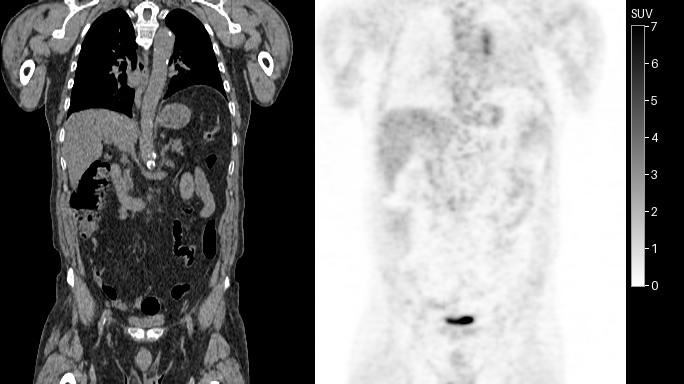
[18F]FDG PET/CT, coronal slice; CT on the left, PET in inverted gray scale on the right.
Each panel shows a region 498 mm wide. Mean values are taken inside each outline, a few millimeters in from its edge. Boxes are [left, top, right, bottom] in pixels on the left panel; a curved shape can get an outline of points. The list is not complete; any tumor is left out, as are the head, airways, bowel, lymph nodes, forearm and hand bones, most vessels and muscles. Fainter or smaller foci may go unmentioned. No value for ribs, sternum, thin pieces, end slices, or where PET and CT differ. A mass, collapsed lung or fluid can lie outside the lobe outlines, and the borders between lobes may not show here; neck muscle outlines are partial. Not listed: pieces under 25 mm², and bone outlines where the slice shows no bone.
The plane lies in the middle of the trunk.
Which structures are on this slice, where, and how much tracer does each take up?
| Structure | Location | Uptake |
|---|---|---|
| left adrenal gland | [161, 150, 173, 166] | - |
| liver | [63, 109, 129, 186] and [131, 122, 137, 143] | SUVmean 1.9 |
| left lower lobe | outline 176,39 197,66 211,71 218,71 224,95 210,85 198,83 197,85 184,87 164,98 171,77 178,72 175,67 181,65 180,61 172,61 169,65 | SUVmean 1.1 outside the focus, below the liver |
| right lower lobe | [68, 45, 136, 117] | SUVmean 0.5, well below the liver |
| right middle lobe | [77, 64, 102, 72] | - |
| left upper lobe | [166, 9, 218, 70] | SUVmean 0.7, well below the liver |
| right upper lobe | [76, 9, 135, 72] | SUVmean 0.4, well below the liver |
| pancreas | [123, 169, 132, 186] and [170, 139, 182, 153] | SUVmean 0.9, below the liver |
| stomach | [158, 103, 190, 128] | SUVmean 1.7, similar to the liver |
| left atrium | [131, 73, 143, 83] | - |
| aorta | [141, 28, 174, 168] and [147, 172, 151, 177] | SUVmean 1.6 away from the focus, below the liver |
| left external iliac or femoral artery | [185, 315, 191, 332] | - |
| right external iliac or femoral artery | [98, 309, 109, 331] | - |
| inferior vena cava | [122, 120, 133, 154] | - |
| portal and splenic vein | [163, 144, 168, 149] and [104, 139, 110, 143] | - |
| left deep back muscles | [152, 0, 163, 5] | - |
| right deep back muscles | [127, 0, 140, 5] | - |
| left iliopsoas | [199, 287, 215, 327] | SUVmean 0.7 |
| right iliopsoas | [76, 283, 94, 323] | SUVmean 0.7 |
| left pubic bone near the pubic tubercle | [147, 328, 162, 336] | - |
| left ilium | [225, 279, 228, 286] | - |
| right pubic bone near the pubic tubercle | [128, 328, 142, 338] | - |
| right ilium | [68, 268, 72, 286] | - |
| left femur | [210, 380, 218, 383] | - |
| right femur | [59, 373, 75, 383] | SUVmean 0.7 |
| left humerus | [258, 51, 272, 76] | SUVmean 0.6 |
| right humerus | [20, 60, 33, 85] | SUVmean 1.1 |
| left scapula | outline 191,0 203,0 208,4 217,4 219,0 226,0 222,6 223,10 230,21 239,24 239,31 231,33 227,19 212,6 | SUVmean 1.6 |
| right scapula | outline 65,0 73,0 76,6 85,6 86,4 88,4 89,2 92,2 93,0 98,0 98,1 97,3 95,3 94,5 88,5 87,6 83,6 82,8 80,8 79,10 77,11 77,12 75,12 74,14 73,14 72,16 70,17 70,18 68,18 67,19 66,21 66,23 64,26 64,31 63,32 63,36 62,38 54,38 53,36 53,32 54,30 55,30 56,28 61,28 62,27 64,23 64,21 69,12 69,9 68,8 68,6 66,5 65,3 | SUVmean 1.1 |
| vertebrae (parts of four levels) | [135, 0, 158, 8] and [134, 9, 158, 27] and [136, 28, 155, 40] and [136, 41, 151, 48] | SUVmean 2.2 |
| right ribs | [127, 11, 133, 16] and [82, 24, 88, 35] and [75, 45, 80, 55] and [70, 62, 75, 70] and [68, 79, 72, 89] and [65, 99, 69, 110] and [60, 129, 63, 139] and [61, 157, 64, 168] | - |
| left ribs | [159, 11, 166, 16] and [205, 24, 212, 35] and [213, 45, 218, 55] and [218, 64, 224, 72] and [224, 81, 228, 91] and [229, 103, 234, 115] and [233, 133, 236, 145] and [229, 161, 233, 173] | - |
A focus of increased uptake lies in the aorta, at [170, 39, 171, 42]; peak SUV 4.3 in this picture. There is a focus of increased uptake in the left lower lobe (peak SUV 3.2 in this picture), at [173, 49, 175, 55].
There is increased uptake at [131, 317, 157, 323] (peak above SUV 7, the top of the scale).